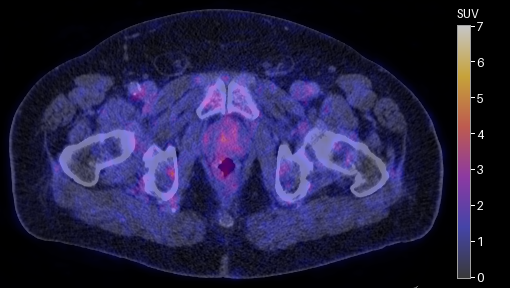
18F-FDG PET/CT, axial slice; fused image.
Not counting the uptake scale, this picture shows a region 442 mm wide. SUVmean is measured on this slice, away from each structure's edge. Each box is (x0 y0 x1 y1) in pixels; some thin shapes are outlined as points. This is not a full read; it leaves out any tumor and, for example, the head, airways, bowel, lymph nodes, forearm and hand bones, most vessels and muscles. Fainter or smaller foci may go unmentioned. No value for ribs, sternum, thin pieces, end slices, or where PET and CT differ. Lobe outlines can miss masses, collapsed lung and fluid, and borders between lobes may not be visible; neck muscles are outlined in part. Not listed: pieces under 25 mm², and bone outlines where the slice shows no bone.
Pelvis.
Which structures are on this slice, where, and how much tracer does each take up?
Left femoral artery: (308 83 319 94). Right femoral artery at (128 83 139 94). The left femoral vein is at (290 81 307 99), SUVmean 1.7. Right femoral vein: (142 83 155 95). Left gluteus maximus (250 198 387 248): SUVmean 0.9. The right gluteus maximus is at (59 184 201 245), SUVmean 0.8. Left iliopsoas (322 95 356 132): SUVmean 0.9. Right iliopsoas (99 98 132 123): SUVmean 1.2. The left ischium is at (276 144 312 202), SUVmean 1.2. Left pubic bone (228 80 258 120): SUVmean 1.8. The right ischium is at (143 146 178 202), SUVmean 1.4. The right pubic bone is at (196 78 224 119), SUVmean 2.1. Coccyx or lowest sacrum at (219 215 232 226). Left femur (301 125 388 196): SUVmean 0.9. The right femur is at (60 129 135 185), SUVmean 0.9.